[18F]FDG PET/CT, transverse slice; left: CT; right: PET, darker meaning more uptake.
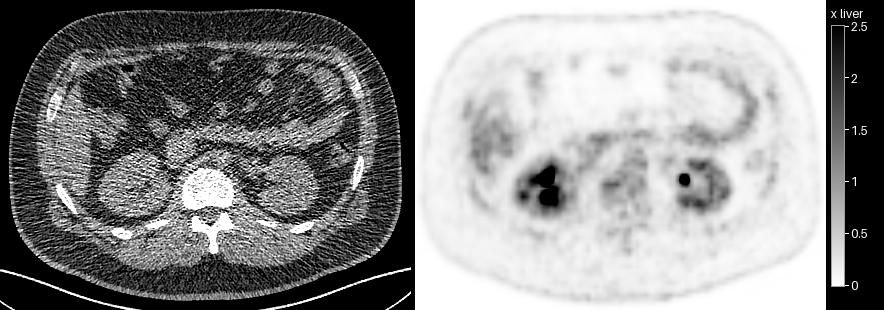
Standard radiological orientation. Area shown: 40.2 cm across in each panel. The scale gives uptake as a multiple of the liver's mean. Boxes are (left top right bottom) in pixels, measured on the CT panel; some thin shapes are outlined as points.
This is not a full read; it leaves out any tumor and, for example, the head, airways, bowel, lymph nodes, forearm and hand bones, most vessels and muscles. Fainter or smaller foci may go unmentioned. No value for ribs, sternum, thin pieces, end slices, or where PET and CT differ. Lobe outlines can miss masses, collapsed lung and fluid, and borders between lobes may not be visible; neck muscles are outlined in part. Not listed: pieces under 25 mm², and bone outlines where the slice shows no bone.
The slice passes through the abdomen.
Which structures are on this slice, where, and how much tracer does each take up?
On this slice:
Left kidney: (257 156 318 214); mean uptake 1.3 times the liver's
Right kidney: (100 153 170 217); mean uptake 2.4 times the liver's
Liver: (54 79 93 204); mean uptake on this slice 0.8 times the whole liver's mean
Aorta: (211 149 230 166); mean uptake 0.8 times the liver's
Inferior vena cava: (166 142 195 163); mean uptake 0.9 times the liver's
Left deep back muscles: (221 222 294 264); mean uptake 0.2 times the liver's
Right deep back muscles: (122 225 206 266); mean uptake 0.2 times the liver's
Left psoas: (236 188 244 204)
Right psoas: (172 196 175 205)
Vertebrae (parts of two levels): (182 170 232 209) and (221 213 232 229) and (192 216 198 230) and outline 219,220 223,222 226,229 218,230 215,233 217,252 213,253 210,252 210,239 207,233 203,230 196,230 196,226 199,223 212,226; mean uptake 0.9 times the liver's
Right ribs: (47 101 57 116) and (58 185 75 213) and (148 220 167 227) and (111 228 131 238)
Left ribs: (353 157 363 185) and (259 220 275 225) and (292 222 312 232)
On PET there is increased uptake at (264 174 274 185), in or next to the left kidney (peak above 2.5 times the liver's mean, the top of the scale). Increased uptake in or close to the right kidney lies at (106 192 112 198) and (114 165 143 207); highest among them: peak above 2.5 times the liver's mean, the top of the scale.